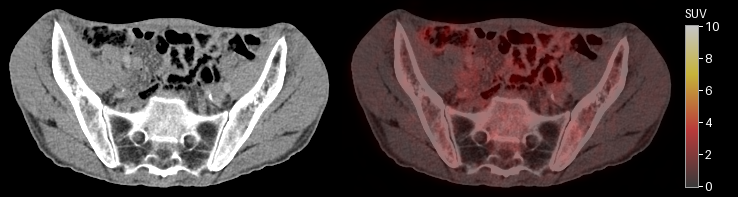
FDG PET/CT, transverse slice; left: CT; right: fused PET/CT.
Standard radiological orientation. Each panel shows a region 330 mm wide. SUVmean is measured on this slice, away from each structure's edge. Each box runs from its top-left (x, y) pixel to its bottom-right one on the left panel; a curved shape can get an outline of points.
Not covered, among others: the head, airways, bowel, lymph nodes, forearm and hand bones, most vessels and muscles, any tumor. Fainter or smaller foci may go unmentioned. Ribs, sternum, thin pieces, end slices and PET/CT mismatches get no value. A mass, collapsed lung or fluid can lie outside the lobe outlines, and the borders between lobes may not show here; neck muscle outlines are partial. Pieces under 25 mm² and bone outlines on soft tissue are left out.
The slice passes through the pelvis.
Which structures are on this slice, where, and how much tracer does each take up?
[{"structure": "left iliac artery", "location": "(222, 82) to (229, 90)"}, {"structure": "right iliac artery", "location": "(122, 56) to (129, 67)"}, {"structure": "left iliac vein", "location": "(210, 87) to (224, 103)"}, {"structure": "right iliac vein", "location": "(116, 73) to (126, 86)"}, {"structure": "right deep back muscles", "location": "(130, 170) to (157, 183)"}, {"structure": "left gluteus maximus", "location": "outline (285, 136) (294, 136) (295, 139) (283, 152) (259, 159) (237, 175) (222, 176) (245, 151) (271, 144)", "uptake": "SUVmean 0.6"}, {"structure": "right gluteus maximus", "location": "outline (42, 127) (53, 128) (83, 145) (120, 178) (111, 180) (106, 173) (93, 172) (62, 155) (42, 135)", "uptake": "SUVmean 0.6"}, {"structure": "left gluteus medius", "location": "outline (302, 47) (311, 51) (323, 77) (323, 98) (317, 110) (311, 118) (292, 129) (250, 141) (265, 120) (301, 87) (304, 79)", "uptake": "SUVmean 0.7"}, {"structure": "right gluteus medius", "location": "outline (31, 31) (35, 34) (32, 67) (38, 83) (77, 122) (81, 135) (68, 132) (22, 103) (14, 81) (14, 60) (19, 44)", "uptake": "SUVmean 0.6"}, {"structure": "left gluteus minimus", "location": "outline (293, 45) (301, 47) (297, 86) (277, 109) (264, 115) (265, 108) (278, 95) (287, 78) (288, 51)", "uptake": "SUVmean 0.6"}, {"structure": "right gluteus minimus", "location": "outline (44, 27) (49, 28) (50, 70) (66, 94) (70, 109) (54, 98) (36, 67) (36, 42)", "uptake": "SUVmean 0.6"}, {"structure": "left iliopsoas", "location": "(219, 31) to (278, 96)", "uptake": "SUVmean 0.7"}, {"structure": "right iliopsoas", "location": "(64, 24) to (121, 92)", "uptake": "SUVmean 0.8"}, {"structure": "left ilium", "location": "outline (281, 37) (286, 42) (286, 55) (280, 90) (261, 111) (232, 158) (221, 169) (210, 169) (228, 113) (255, 86)", "uptake": "SUVmean 1.3"}, {"structure": "right ilium", "location": "outline (56, 22) (63, 31) (78, 73) (100, 99) (101, 116) (114, 156) (110, 166) (91, 146) (71, 100) (54, 76) (53, 31)", "uptake": "SUVmean 1.1"}, {"structure": "sacrum", "location": "(104, 96) to (226, 176)", "uptake": "SUVmean 1.1"}]